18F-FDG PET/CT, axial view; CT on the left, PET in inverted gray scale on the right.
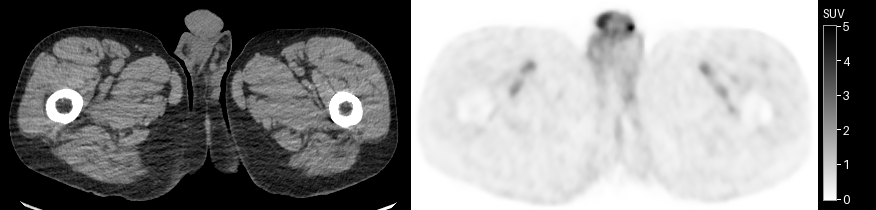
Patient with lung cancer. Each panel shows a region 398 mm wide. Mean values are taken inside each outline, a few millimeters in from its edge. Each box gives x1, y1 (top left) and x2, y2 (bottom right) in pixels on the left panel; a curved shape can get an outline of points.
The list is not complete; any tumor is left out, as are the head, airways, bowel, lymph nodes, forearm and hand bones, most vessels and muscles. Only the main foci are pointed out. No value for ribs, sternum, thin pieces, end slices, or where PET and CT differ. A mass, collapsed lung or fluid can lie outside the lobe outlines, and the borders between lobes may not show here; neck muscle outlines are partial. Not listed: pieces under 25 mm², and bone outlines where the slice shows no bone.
Upper thighs.
Left gluteus maximus, x1=297 y1=138 x2=354 y2=171, mean SUV 0.4. Right gluteus maximus x1=58 y1=130 x2=138 y2=178: mean SUV 0.4. The left femur is at x1=329 y1=91 x2=362 y2=127, mean SUV 0.2. Right femur x1=46 y1=88 x2=82 y2=123: mean SUV 0.3.